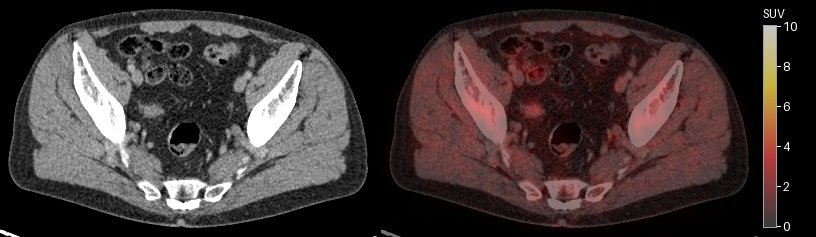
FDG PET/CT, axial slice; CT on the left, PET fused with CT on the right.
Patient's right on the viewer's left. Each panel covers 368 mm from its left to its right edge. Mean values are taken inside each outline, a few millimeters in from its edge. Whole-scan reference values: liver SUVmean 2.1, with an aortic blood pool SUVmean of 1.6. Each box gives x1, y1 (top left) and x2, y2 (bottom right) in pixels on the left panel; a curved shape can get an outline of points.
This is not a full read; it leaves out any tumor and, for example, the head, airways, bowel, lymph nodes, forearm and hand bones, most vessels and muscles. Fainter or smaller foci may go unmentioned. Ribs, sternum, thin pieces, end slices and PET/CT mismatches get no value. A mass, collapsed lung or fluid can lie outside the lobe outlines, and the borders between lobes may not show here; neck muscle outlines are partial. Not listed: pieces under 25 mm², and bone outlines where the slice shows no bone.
Pelvis.
Structures:
- Left external iliac artery: x1=245 y1=70 x2=252 y2=78
- Right external iliac artery: x1=128 y1=64 x2=135 y2=71
- Left external iliac vein: x1=234 y1=76 x2=245 y2=91
- Right external iliac vein: x1=131 y1=70 x2=142 y2=84
- Left gluteus maximus: x1=225 y1=142 x2=342 y2=208; SUVmean 1.0
- Right gluteus maximus: x1=36 y1=130 x2=142 y2=203; SUVmean 1.0
- Left gluteus medius: outline 322,65 338,84 344,112 341,135 329,143 271,155 271,150 298,130 319,106 316,79 317,68; SUVmean 1.2
- Right gluteus medius: outline 49,52 56,55 53,72 56,97 81,128 82,135 99,145 99,152 91,151 72,138 45,131 34,123 31,96 40,62; SUVmean 1.2
- Left gluteus minimus: outline 308,65 316,68 312,107 292,131 282,134 283,125 299,101 303,72; SUVmean 1.3
- Right gluteus minimus: outline 63,47 70,55 73,89 92,119 95,132 74,115 60,94 57,65; SUVmean 1.5
- Left iliopsoas: x1=245 y1=44 x2=296 y2=103; SUVmean 1.3
- Right iliopsoas: x1=80 y1=38 x2=129 y2=100; SUVmean 1.2
- Left ilium: x1=248 y1=61 x2=301 y2=146; SUVmean 1.7
- Right ilium: x1=73 y1=44 x2=124 y2=144 and x1=120 y1=150 x2=127 y2=163; SUVmean 1.8
- Sacrum: x1=165 y1=181 x2=204 y2=209 and x1=205 y1=182 x2=230 y2=201 and x1=139 y1=181 x2=159 y2=200; SUVmean 1.2